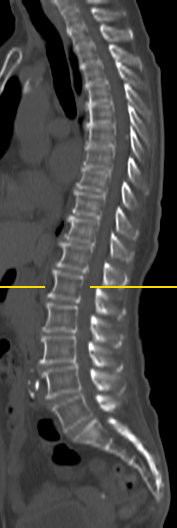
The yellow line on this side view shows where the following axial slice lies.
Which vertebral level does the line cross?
The slice is at L1.
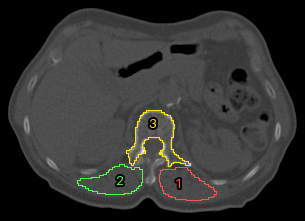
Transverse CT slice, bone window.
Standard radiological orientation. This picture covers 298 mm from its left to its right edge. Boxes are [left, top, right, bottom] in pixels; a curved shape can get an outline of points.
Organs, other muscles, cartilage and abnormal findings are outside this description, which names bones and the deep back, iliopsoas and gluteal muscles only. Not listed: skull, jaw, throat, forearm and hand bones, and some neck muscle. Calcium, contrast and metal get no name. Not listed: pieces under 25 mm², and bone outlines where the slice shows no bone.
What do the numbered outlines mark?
1: left paraspinal muscles
2: right paraspinal muscles
3: L1
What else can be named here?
Part of T12: [146, 170, 154, 183] and [154, 158, 164, 165] and [137, 157, 142, 163]
Left rib 9: [265, 81, 275, 97]
Left rib 10: [276, 123, 279, 139]
Left rib 11: [243, 166, 258, 179]
Left rib 12: [212, 180, 227, 183]
Right rib 9: [28, 75, 36, 89]
Right rib 10: [23, 115, 28, 133]
Right rib 11: [46, 157, 57, 169]
Right rib 12: [80, 169, 94, 173]